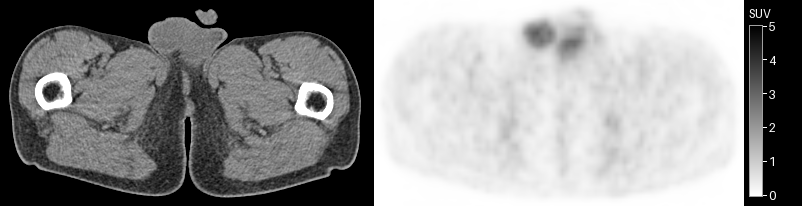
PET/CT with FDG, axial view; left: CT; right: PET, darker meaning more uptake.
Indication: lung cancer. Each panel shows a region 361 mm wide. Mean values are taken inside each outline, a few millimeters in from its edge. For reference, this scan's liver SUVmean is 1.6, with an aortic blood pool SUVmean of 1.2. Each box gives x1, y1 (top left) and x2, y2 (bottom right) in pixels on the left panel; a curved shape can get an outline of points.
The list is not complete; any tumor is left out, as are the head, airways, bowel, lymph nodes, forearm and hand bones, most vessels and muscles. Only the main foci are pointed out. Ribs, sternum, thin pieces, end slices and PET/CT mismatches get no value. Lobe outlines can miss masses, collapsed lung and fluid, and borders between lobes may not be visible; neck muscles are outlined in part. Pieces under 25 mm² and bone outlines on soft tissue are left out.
Level of the upper thighs, below the pelvic bones.
Structures:
Left gluteus maximus: x1=226 y1=125 x2=325 y2=178; mean SUV 0.6
Right gluteus maximus: x1=45 y1=117 x2=150 y2=175; mean SUV 0.5
Left femur: x1=295 y1=82 x2=333 y2=119; mean SUV 0.4
Right femur: x1=35 y1=72 x2=71 y2=109; mean SUV 0.4